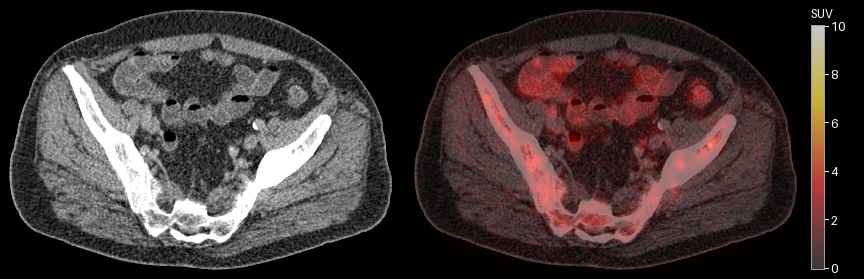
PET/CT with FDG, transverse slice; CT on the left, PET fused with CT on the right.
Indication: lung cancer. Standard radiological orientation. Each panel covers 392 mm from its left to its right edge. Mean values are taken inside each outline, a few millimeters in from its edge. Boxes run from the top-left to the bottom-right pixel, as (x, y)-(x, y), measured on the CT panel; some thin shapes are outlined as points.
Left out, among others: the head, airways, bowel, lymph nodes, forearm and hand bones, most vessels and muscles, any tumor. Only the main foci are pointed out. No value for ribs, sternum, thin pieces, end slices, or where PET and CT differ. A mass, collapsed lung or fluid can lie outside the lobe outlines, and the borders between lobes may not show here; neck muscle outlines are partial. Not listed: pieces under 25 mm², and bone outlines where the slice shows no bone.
Pelvic level.
On this slice:
- Left iliac artery: (253, 119)-(264, 129)
- Right iliac artery: (142, 103)-(150, 126)
- Left iliac vein: (244, 134)-(258, 149)
- Right iliac vein: (147, 117)-(158, 133)
- Left gluteus maximus: outline (345, 193) (354, 194) (357, 201) (344, 218) (334, 223) (268, 239) (240, 252) (233, 252) (228, 247) (239, 234) (270, 217); SUVmean 0.5
- Right gluteus maximus: (39, 163)-(141, 243); SUVmean 0.6
- Left gluteus medius: outline (355, 122) (360, 122) (364, 128) (363, 155) (355, 183) (330, 195) (271, 206) (270, 200) (274, 196) (300, 184) (334, 159) (341, 149) (342, 137); SUVmean 0.7
- Right gluteus medius: outline (47, 88) (53, 88) (58, 96) (69, 135) (93, 162) (115, 176) (113, 183) (99, 183) (42, 152) (39, 120) (42, 96); SUVmean 0.7
- Left gluteus minimus: outline (339, 119) (352, 120) (352, 126) (341, 137) (334, 152) (304, 178) (293, 179) (293, 174) (318, 152) (331, 125); SUVmean 0.6
- Right gluteus minimus: outline (61, 77) (69, 85) (81, 118) (103, 148) (104, 158) (88, 152) (68, 124) (57, 90) (57, 80); SUVmean 0.9
- Left iliopsoas: outline (325, 97) (334, 107) (319, 115) (297, 138) (278, 149) (264, 146) (259, 133) (268, 120) (300, 116); SUVmean 0.8
- Right iliopsoas: (87, 77)-(140, 132); SUVmean 0.8
- Left hip bone: outline (323, 115) (330, 118) (330, 126) (316, 151) (279, 183) (263, 187) (247, 215) (240, 220) (243, 195) (257, 178) (263, 158) (269, 152) (296, 141); SUVmean 2.0
- Right hip bone: outline (68, 64) (89, 87) (102, 117) (130, 138) (141, 159) (145, 189) (144, 198) (136, 209) (129, 204) (122, 179) (109, 161) (103, 145) (83, 118) (70, 78) (63, 71); SUVmean 2.4
- Sacrum: outline (146, 170) (159, 188) (155, 196) (156, 206) (166, 215) (171, 214) (177, 202) (188, 201) (202, 205) (205, 214) (211, 218) (221, 218) (237, 206) (239, 196) (241, 210) (236, 229) (224, 241) (205, 238) (199, 243) (174, 237) (169, 231) (177, 227) (175, 223) (159, 234) (149, 234) (140, 212) (146, 200); SUVmean 2.2